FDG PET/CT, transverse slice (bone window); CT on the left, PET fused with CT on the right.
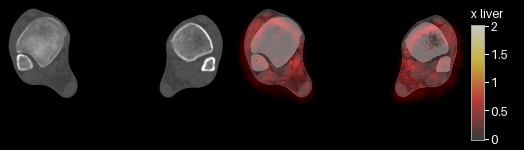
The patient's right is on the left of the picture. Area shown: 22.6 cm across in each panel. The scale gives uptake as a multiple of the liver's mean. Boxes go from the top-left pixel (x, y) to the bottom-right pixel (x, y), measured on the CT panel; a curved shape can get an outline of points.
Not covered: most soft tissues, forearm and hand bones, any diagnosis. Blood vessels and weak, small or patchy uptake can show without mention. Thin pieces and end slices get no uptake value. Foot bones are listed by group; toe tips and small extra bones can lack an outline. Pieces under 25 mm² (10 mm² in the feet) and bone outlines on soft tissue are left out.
Lower legs.
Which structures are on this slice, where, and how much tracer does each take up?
| Structure | Location | Uptake |
|---|---|---|
| left fibula | (201, 56) to (215, 71) | - |
| right fibula | (16, 53) to (33, 70) | about 0.3 x liver |
| left tibia | (170, 22) to (213, 62) | about 0.2 x liver |
| right tibia | (16, 17) to (65, 66) | about 0.1 x liver |